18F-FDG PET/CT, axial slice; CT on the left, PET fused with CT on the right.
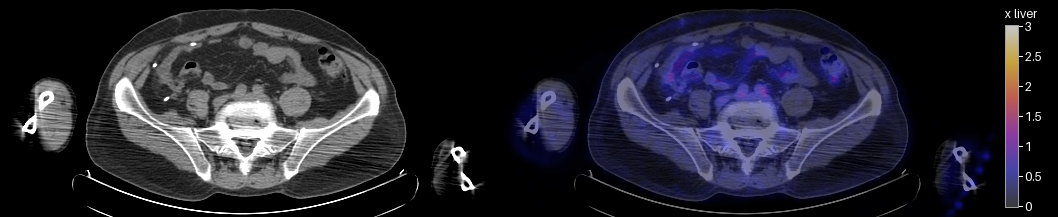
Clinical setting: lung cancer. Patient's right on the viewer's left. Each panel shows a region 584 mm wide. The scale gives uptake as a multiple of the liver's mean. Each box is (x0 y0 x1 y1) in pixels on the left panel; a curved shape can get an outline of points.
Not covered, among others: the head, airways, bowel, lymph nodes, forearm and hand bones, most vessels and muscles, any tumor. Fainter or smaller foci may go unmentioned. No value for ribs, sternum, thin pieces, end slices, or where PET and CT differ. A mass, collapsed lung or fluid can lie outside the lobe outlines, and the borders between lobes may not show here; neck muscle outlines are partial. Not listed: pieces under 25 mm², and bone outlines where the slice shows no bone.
Pelvic level.
[{"structure": "left common iliac artery", "location": "(252 84 263 92)"}, {"structure": "right common iliac artery", "location": "(234 83 245 95)"}, {"structure": "left iliac vein", "location": "(234 92 268 101)"}, {"structure": "right iliac vein", "location": "(213 95 228 107)"}, {"structure": "left paraspinal muscles", "location": "(251 161 280 186)", "uptake": "about 0.3 x liver"}, {"structure": "right paraspinal muscles", "location": "(213 159 241 187)", "uptake": "about 0.3 x liver"}, {"structure": "left gluteus medius", "location": "outline 363,118 370,119 371,125 358,142 317,167 304,167 306,158 319,145", "uptake": "about 0.2 x liver"}, {"structure": "right gluteus medius", "location": "outline 119,113 138,120 172,142 186,155 188,166 181,167 129,139 119,126", "uptake": "about 0.3 x liver"}, {"structure": "left psoas muscle", "location": "(279 88 309 114)", "uptake": "about 0.2 x liver"}, {"structure": "left iliacus muscle", "location": "outline 348,108 338,118 321,126 311,127 305,123 316,118 329,118"}, {"structure": "right psoas muscle", "location": "(187 91 208 115)", "uptake": "about 0.3 x liver"}, {"structure": "right iliopsoas muscle", "location": "(157 113 189 124)"}, {"structure": "left iliac bone", "location": "outline 370,90 378,98 376,114 353,121 320,140 302,159 297,172 287,178 283,164 290,156 301,130 324,128 338,122", "uptake": "about 0.2 x liver"}, {"structure": "right iliac bone", "location": "outline 125,78 142,107 153,118 172,127 190,129 210,166 208,180 197,174 188,155 174,140 119,108 115,90 118,83", "uptake": "about 0.2 x liver"}, {"structure": "sacrum", "location": "(194 122 298 168)", "uptake": "about 0.3 x liver"}, {"structure": "vertebra", "location": "(224 103 267 117)"}]